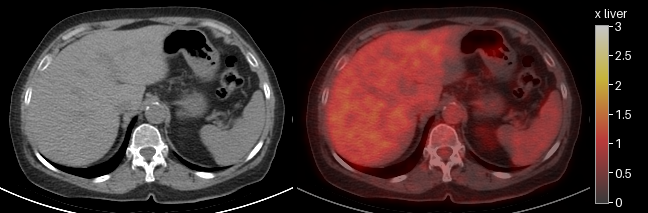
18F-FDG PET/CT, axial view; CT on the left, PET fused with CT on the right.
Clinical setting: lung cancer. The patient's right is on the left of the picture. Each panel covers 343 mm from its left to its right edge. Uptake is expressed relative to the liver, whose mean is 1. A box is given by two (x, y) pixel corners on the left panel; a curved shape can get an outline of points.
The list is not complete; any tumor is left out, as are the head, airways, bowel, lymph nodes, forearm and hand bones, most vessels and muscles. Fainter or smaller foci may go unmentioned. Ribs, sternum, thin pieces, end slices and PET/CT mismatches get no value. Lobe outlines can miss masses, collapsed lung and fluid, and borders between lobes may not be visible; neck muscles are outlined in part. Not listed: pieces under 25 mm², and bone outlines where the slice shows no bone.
Lower chest and upper abdomen.
Anatomy and uptake:
- Liver: (28, 25)-(173, 165); mean uptake on this slice 1.0 times the whole liver's mean
- Lower lobe of the left lung: (183, 161)-(201, 169)
- Lower lobe of the right lung: outline (130, 127) (126, 148) (112, 170) (100, 175) (82, 176) (61, 169) (68, 167) (85, 170) (110, 161) (122, 148)
- Spleen: (201, 90)-(264, 165); about 0.7 x liver
- Stomach with its contents: (161, 29)-(218, 79) and (180, 92)-(205, 115); about 0.4 x liver
- Aorta: (145, 103)-(165, 123); about 0.8 x liver
- IVC: (115, 101)-(132, 112)
- Left paraspinal muscles: (155, 166)-(201, 188); about 0.3 x liver
- Right paraspinal muscles: (102, 168)-(143, 191); about 0.4 x liver
- Vertebrae (parts of two levels): (131, 124)-(165, 168) and (136, 161)-(160, 181); about 0.8 x liver
- Right ribs: (38, 57)-(48, 70) and (25, 89)-(30, 104) and (127, 148)-(131, 157) and (36, 153)-(56, 171) and (95, 176)-(109, 181)
- Left ribs: (247, 54)-(257, 66) and (264, 84)-(269, 98) and (247, 142)-(262, 160) and (164, 147)-(167, 154) and (196, 172)-(213, 177)